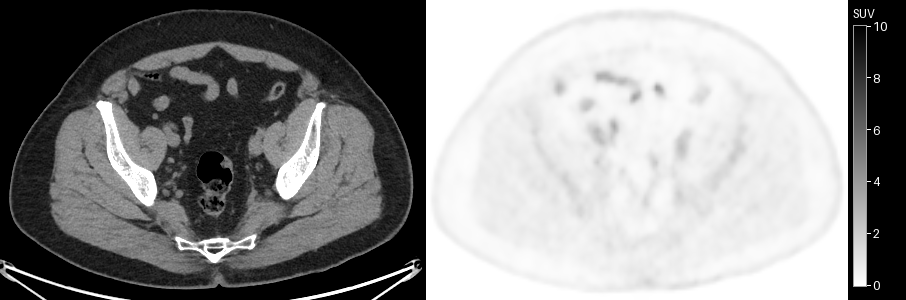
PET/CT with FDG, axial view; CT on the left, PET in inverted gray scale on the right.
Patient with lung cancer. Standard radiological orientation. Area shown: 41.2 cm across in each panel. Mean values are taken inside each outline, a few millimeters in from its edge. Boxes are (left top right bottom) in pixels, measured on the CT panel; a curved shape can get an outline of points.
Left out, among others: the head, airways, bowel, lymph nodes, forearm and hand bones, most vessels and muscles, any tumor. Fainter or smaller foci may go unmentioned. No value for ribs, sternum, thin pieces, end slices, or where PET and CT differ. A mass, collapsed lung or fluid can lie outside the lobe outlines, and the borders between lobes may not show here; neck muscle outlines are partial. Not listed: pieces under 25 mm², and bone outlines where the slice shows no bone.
The slice passes through the pelvis.
Left external iliac artery: (256 129 263 136). Right external iliac artery: (163 125 172 132). The left external iliac vein is at (248 136 261 155). Right external iliac vein at (166 132 179 146). Left gluteus maximus outline 370,187 376,191 378,210 366,222 280,260 268,264 256,264 252,260 253,250 285,227 336,207: SUVmean 0.6. Right gluteus maximus, (54 188 178 268), SUVmean 0.6. The left gluteus medius is at (296 111 371 213), SUVmean 0.7. The right gluteus medius is at outline 77,116 84,123 80,150 86,165 135,210 134,214 119,212 57,187 55,167 59,137 65,123, SUVmean 0.7. Left gluteus minimus (307 111 343 186): SUVmean 0.6. Right gluteus minimus outline 90,113 95,113 99,119 104,154 126,184 128,194 102,178 88,159 84,132: SUVmean 0.8. The left iliopsoas is at (262 99 314 163), SUVmean 0.6. Right iliopsoas, (115 111 164 168), SUVmean 0.6. Left ilium (277 103 323 199): SUVmean 1.3. The right ilium is at outline 100,101 111,106 118,138 126,154 152,174 156,192 150,205 136,197 110,162 105,125 96,105, SUVmean 1.2. The sacrum is at (176 235 255 261), SUVmean 0.8.